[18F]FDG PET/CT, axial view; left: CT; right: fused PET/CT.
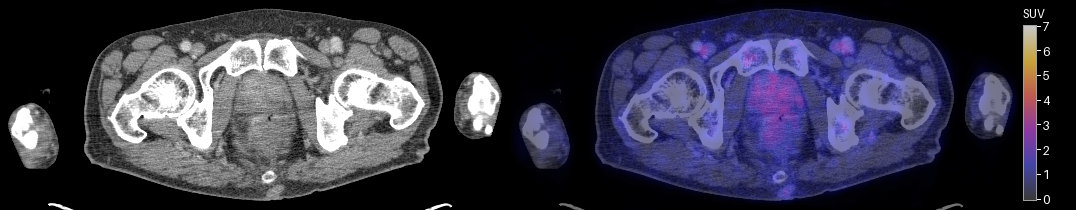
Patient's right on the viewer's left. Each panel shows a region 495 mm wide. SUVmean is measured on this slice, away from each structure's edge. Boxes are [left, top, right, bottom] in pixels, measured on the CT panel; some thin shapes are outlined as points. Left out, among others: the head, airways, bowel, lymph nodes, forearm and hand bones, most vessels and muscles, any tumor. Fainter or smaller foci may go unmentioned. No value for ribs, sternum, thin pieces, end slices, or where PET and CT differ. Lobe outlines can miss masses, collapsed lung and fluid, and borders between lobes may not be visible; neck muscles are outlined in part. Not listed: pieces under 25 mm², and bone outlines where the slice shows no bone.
The slice passes through the pelvis.
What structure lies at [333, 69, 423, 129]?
Left femur, SUVmean 0.7.
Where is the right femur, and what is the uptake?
At [110, 68, 195, 142]; SUVmean 0.7.
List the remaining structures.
Right gluteus maximus: [124, 144, 246, 186]; SUVmean 0.8
Right femoral artery: [181, 41, 191, 50]
Left femoral vein: [318, 39, 331, 52]
Left iliopsoas: [347, 44, 385, 70]; SUVmean 1.0
Right iliopsoas: [150, 47, 177, 63]; SUVmean 0.9
Left pubic bone: [264, 39, 303, 75]; SUVmean 1.2
Right femoral vein: [192, 42, 205, 55]
Coccyx or lowest sacrum: [263, 171, 274, 183]
Left femoral artery: [330, 36, 342, 50]
Left ischium: [315, 96, 352, 150]; SUVmean 1.1
Right acetabulum, ischium and pubic bone: outline 239,41 257,42 260,67 252,67 237,75 229,75 223,67 212,71 209,77 212,90 211,143 205,149 199,149 176,123 176,116 204,98 199,68 222,56; SUVmean 1.3
Left gluteus maximus: [290, 133, 403, 180]; SUVmean 0.7